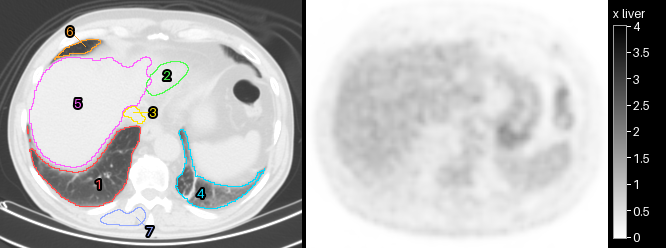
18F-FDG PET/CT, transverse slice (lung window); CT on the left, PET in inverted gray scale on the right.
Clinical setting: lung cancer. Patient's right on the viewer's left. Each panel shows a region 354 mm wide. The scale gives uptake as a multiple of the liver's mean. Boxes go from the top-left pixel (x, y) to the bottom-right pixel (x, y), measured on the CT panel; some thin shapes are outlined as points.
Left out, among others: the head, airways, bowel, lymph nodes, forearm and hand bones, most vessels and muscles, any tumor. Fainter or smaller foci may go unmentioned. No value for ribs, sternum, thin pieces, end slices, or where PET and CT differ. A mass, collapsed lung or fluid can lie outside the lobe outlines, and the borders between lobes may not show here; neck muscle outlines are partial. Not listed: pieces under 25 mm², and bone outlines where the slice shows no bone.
Level of the lung bases and upper abdomen.
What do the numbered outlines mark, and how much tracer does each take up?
1: right lower lobe, mean uptake 0.5 times the liver's
2: right ventricle
3: inferior vena cava
4: left lower lobe, mean uptake 0.4 times the liver's
5: liver, here 0.9 times the whole liver's mean
6: right middle lobe
7: right deep back muscles, mean uptake 0.3 times the liver's
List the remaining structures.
Left upper lobe: outline (223, 45) (242, 54) (258, 69) (260, 76) (257, 75) (256, 71) (250, 65) (245, 62) (238, 62) (229, 56) (224, 51)
Spleen: (192, 130) to (260, 180); mean uptake 0.7 times the liver's
Stomach: (192, 103) to (215, 133)
Aorta: (154, 134) to (179, 160); mean uptake 0.7 times the liver's
Left deep back muscles: (155, 209) to (197, 226); mean uptake 0.3 times the liver's
Vertebrae (parts of two levels): (125, 159) to (171, 211) and (146, 215) to (153, 225); mean uptake 0.9 times the liver's
Right ribs: (61, 37) to (72, 46) and (33, 67) to (41, 83) and (22, 111) to (26, 131) and (31, 169) to (55, 198) and (89, 202) to (116, 213)
Left ribs: (243, 49) to (260, 64) and (271, 79) to (278, 95) and (274, 122) to (280, 143) and (242, 176) to (267, 203) and (186, 206) to (213, 217)